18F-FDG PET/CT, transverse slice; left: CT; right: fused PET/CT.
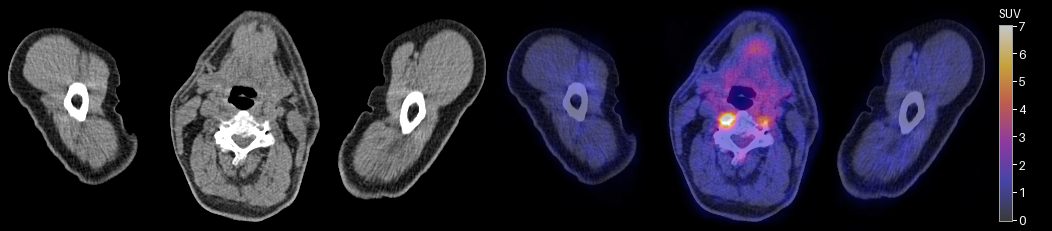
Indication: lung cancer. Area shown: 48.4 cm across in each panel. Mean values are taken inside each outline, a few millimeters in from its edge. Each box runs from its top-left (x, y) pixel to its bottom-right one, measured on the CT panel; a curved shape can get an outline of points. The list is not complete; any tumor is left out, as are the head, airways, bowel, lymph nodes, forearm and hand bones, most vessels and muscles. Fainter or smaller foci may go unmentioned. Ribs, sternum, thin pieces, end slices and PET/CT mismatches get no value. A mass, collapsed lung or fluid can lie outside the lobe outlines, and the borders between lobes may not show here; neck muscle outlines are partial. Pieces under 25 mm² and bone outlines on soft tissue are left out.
The slice passes through the middle of the neck.
| Structure | Location | Uptake |
|---|---|---|
| left humerus | (400, 90) to (424, 134) | SUVmean 0.7 |
| right humerus | (64, 82) to (88, 121) | SUVmean 0.7 |
| cervical vertebra | (215, 112) to (274, 164) | SUVmean 1.6 |
A focus of increased uptake lies in the middle of the neck, right of the midline, next to the spine, at (218, 110) to (237, 128); peak above SUV 7, the top of the scale. There is a focus of increased uptake in the middle of the neck, left of the midline, next to the spine (peak SUV 5.0 in this picture), at (257, 112) to (273, 127). At the edge of a vertebra, degenerative change or muscle can take up FDG; infection, inflammation or a tumor can look the same.